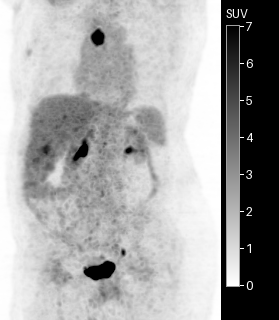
FDG PET maximum intensity projection (MIP), left anterior oblique view, rotated 35°, shoulders to thighs, in inverted gray scale.
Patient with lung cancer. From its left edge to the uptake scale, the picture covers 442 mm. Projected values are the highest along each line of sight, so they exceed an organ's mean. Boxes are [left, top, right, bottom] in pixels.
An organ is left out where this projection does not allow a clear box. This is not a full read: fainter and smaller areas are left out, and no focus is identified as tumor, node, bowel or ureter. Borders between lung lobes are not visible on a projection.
The liver is at [20, 95, 116, 176], projected value about SUV 3.6. Spleen, [130, 105, 167, 155], projected value about SUV 2.5. The right kidney is at [60, 122, 98, 174], peak above SUV 7, the top of the scale. Left kidney [118, 122, 151, 174]: peak above SUV 7, the top of the scale. Urinary bladder, [80, 254, 116, 281], peak above SUV 7, the top of the scale.
Focal uptake in the right lung field, in or next to the right upper lobe, at [90, 29, 105, 44]: peak above SUV 7, the top of the scale. Focal uptake in the chest, near the midline, at [93, 44, 98, 47]: peak above SUV 7, the top of the scale. A focus of increased uptake lies over the liver, at [39, 144, 50, 155]; peak SUV 6.4 in this picture.